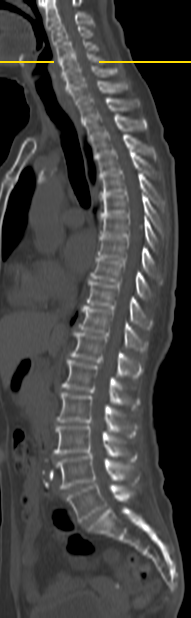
The yellow line on this side view shows where the following axial slice lies.
The line runs through the body of C5.
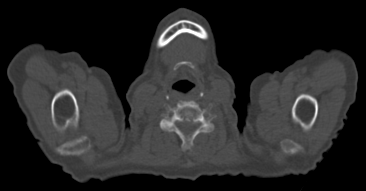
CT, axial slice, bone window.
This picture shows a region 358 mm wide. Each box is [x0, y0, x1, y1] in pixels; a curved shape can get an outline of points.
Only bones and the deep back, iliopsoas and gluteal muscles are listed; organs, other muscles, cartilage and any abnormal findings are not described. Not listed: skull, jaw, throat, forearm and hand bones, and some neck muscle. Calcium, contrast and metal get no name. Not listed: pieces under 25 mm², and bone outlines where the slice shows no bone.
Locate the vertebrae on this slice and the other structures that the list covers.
| Structure | Location |
|---|---|
| C5 vertebra | [160, 102, 215, 150] |
| left humerus | [291, 93, 317, 132] |
| right humerus | [51, 88, 79, 132] |
| left scapula | [283, 140, 302, 153] |
| right scapula | [57, 135, 88, 154] |
| left deep back muscles (part) | [194, 139, 209, 155] |
| right deep back muscles (part) | [157, 142, 173, 155] |